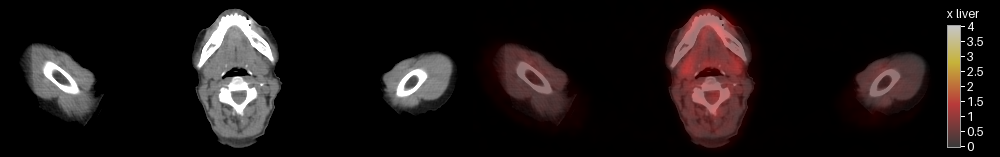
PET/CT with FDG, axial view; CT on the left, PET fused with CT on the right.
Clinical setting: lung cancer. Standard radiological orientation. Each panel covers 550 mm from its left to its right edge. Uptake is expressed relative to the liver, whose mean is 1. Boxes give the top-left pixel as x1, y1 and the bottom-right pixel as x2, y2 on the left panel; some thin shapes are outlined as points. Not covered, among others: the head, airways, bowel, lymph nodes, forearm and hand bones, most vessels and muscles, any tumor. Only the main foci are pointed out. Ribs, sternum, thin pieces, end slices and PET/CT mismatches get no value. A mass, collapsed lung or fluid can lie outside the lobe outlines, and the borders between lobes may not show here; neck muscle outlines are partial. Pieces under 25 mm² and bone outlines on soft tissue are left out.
Level of the middle cervical spine.
| Structure | Location | Uptake |
|---|---|---|
| left humerus | x1=397 y1=69 x2=427 y2=95 | about 0.3 x liver |
| right humerus | x1=43 y1=62 x2=78 y2=93 | about 0.4 x liver |
| cervical vertebrae (parts of two levels) | x1=232 y1=77 x2=241 y2=82 and outline 244,83 249,89 254,88 256,94 244,106 241,113 238,113 232,105 221,101 219,95 221,89 227,90 230,84 238,88 | - |